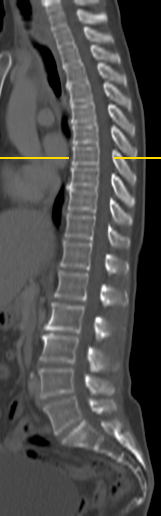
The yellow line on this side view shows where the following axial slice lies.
The slice is at T8.
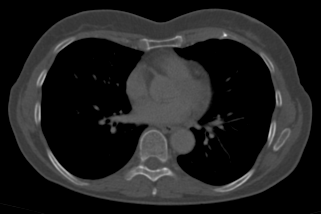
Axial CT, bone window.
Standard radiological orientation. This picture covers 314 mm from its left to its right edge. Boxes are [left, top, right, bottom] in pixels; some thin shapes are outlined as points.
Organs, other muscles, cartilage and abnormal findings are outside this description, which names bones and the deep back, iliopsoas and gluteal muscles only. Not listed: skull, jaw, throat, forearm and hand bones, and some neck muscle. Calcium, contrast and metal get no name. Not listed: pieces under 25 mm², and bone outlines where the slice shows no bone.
[{"structure": "T8 vertebra", "location": "[140, 130, 167, 161] and [125, 164, 178, 180]"}, {"structure": "left 5th rib", "location": "[260, 53, 273, 72]"}, {"structure": "left 6th rib", "location": "[276, 90, 281, 106]"}, {"structure": "left 7th rib", "location": "[268, 122, 275, 146]"}, {"structure": "left 8th rib", "location": "[214, 170, 253, 191]"}, {"structure": "right 5th rib", "location": "[54, 38, 73, 52]"}, {"structure": "right 6th rib", "location": "[37, 70, 45, 86]"}, {"structure": "right 7th rib", "location": "[34, 102, 39, 124]"}, {"structure": "right 8th rib", "location": "[48, 150, 88, 185]"}, {"structure": "sternum", "location": "[143, 36, 180, 48]"}, {"structure": "left scapula", "location": "[273, 129, 289, 149]"}, {"structure": "left deep back muscles", "location": "[159, 179, 196, 195]"}, {"structure": "right deep back muscles", "location": "[113, 176, 149, 194]"}]